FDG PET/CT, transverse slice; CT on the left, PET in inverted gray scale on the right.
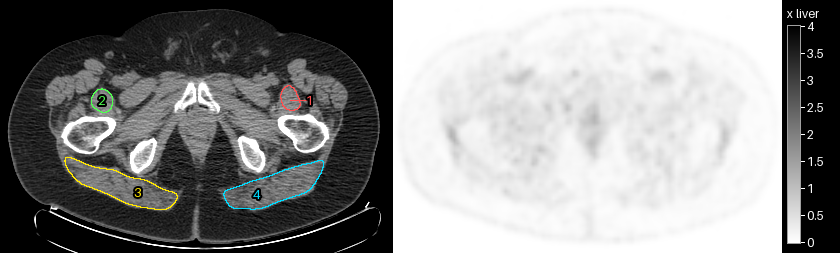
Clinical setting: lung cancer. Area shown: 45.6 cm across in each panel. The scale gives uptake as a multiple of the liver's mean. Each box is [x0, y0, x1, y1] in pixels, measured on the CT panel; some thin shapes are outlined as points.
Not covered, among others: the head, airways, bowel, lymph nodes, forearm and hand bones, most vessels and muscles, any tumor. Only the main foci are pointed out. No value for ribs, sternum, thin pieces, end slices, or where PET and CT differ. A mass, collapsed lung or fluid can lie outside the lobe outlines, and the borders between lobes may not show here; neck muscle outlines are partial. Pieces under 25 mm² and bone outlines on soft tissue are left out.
The slice passes through the pelvis.
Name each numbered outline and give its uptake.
1: left iliopsoas, mean uptake 0.3 times the liver's
2: right iliopsoas, mean uptake 0.5 times the liver's
3: right gluteus maximus, mean uptake 0.3 times the liver's
4: left gluteus maximus, mean uptake 0.3 times the liver's
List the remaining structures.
Right femoral artery: [114, 77, 119, 82]
Left ischium: [238, 136, 264, 172]; mean uptake 0.4 times the liver's
Left pubic bone: [198, 80, 219, 112]; mean uptake 0.4 times the liver's
Right ischium: [130, 139, 155, 173]; mean uptake 0.6 times the liver's
Right pubic bone: [175, 82, 195, 111]; mean uptake 0.5 times the liver's
Left femur: [278, 114, 328, 152]; mean uptake 0.2 times the liver's
Right femur: [62, 116, 115, 153]; mean uptake 0.3 times the liver's